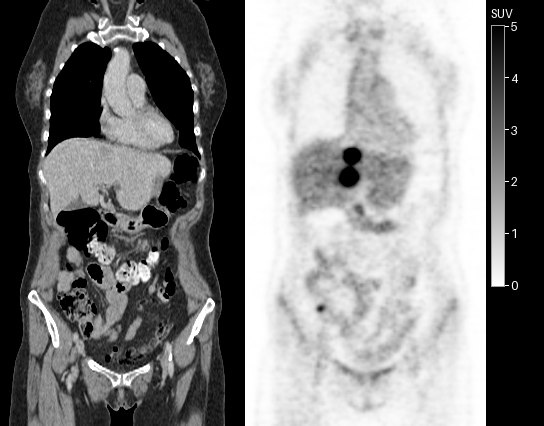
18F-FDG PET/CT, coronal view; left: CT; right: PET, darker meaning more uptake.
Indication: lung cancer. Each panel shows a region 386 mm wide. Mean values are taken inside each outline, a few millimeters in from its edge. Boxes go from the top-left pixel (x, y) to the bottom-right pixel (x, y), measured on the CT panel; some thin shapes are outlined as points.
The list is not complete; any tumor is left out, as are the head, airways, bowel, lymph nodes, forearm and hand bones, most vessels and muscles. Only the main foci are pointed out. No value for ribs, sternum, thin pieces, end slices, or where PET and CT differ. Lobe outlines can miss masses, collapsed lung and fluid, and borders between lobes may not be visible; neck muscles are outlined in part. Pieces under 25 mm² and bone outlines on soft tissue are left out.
The plane lies in the front part of the trunk.
| Structure | Location | Uptake |
|---|---|---|
| gallbladder | (66, 199) to (86, 209) | mean SUV 1.7, below the liver |
| liver | (43, 139) to (169, 217) | mean SUV 2.2 |
| lower lobe of the left lung | (179, 122) to (199, 155) | mean SUV 0.3, well below the liver |
| lower lobe of the right lung | outline (60, 131) (76, 131) (89, 136) (64, 138) (52, 145) (48, 151) (49, 135) (55, 135) | - |
| middle lobe of the right lung | (49, 94) to (99, 136) | mean SUV 0.3, well below the liver |
| upper lobe of the left lung | (133, 43) to (192, 128) | mean SUV 0.3, well below the liver |
| upper lobe of the right lung | (51, 43) to (109, 97) | mean SUV 0.4, well below the liver |
| stomach with its contents | (116, 205) to (167, 232) and (151, 175) to (163, 196) | mean SUV 1.3, below the liver |
| heart muscle | (130, 107) to (174, 145) | mean SUV 1.5, below the liver |
| right atrium | (97, 99) to (118, 140) | mean SUV 1.4, below the liver |
| left ventricle | (147, 116) to (171, 142) | mean SUV 1.3, below the liver |
| right ventricle | (116, 118) to (159, 149) | mean SUV 1.3, below the liver |
| aorta | (104, 51) to (131, 115) | mean SUV 1.5, below the liver |
| left external iliac or femoral artery | (165, 342) to (173, 372) | - |
| right external iliac artery | (73, 332) to (77, 341) | - |
| left external iliac or femoral vein | (161, 353) to (167, 372) | - |
| right external iliac or femoral vein | (76, 340) to (83, 354) | - |
| portal or splenic vein | (101, 178) to (112, 185) | - |
| pulmonary artery | (125, 75) to (144, 108) | mean SUV 1.7, below the liver |
| right gluteus medius | (29, 317) to (37, 344) | mean SUV 0.6 |
| left gluteus minimus | (200, 319) to (208, 335) | - |
| right gluteus minimus | (35, 306) to (47, 344) | mean SUV 0.8 |
| left iliopsoas muscle | (173, 312) to (199, 365) | mean SUV 0.9 |
| right iliopsoas muscle | (51, 313) to (73, 372) | mean SUV 0.8 |
| left iliac bone | outline (208, 298) (213, 300) (214, 305) (211, 311) (204, 315) (197, 333) (190, 342) (187, 342) (198, 320) (198, 315) | mean SUV 1.6 |
| left pubis | outline (146, 364) (148, 364) (147, 371) (135, 374) (131, 379) (129, 386) (123, 384) (123, 373) (131, 372) | mean SUV 2.4 |
| right iliac bone | outline (32, 289) (55, 325) (56, 333) (58, 334) (58, 346) (54, 346) (52, 342) (45, 315) (29, 299) (29, 293) | mean SUV 1.5 |
| right pubis | outline (90, 358) (110, 372) (118, 373) (120, 375) (119, 384) (112, 386) (106, 374) (92, 369) (88, 365) | mean SUV 2.0 |
| left clavicle | (129, 17) to (137, 25) | - |
| right clavicle | (99, 19) to (105, 29) | - |
| sternum | (100, 24) to (137, 44) | - |
| right ribs | (88, 32) to (94, 40) and (72, 45) to (76, 52) and (60, 64) to (63, 68) and (50, 77) to (54, 83) and (46, 90) to (50, 95) and (45, 111) to (49, 119) and (43, 131) to (47, 140) and (41, 150) to (44, 155) and (39, 171) to (44, 181) | - |
| left ribs | (158, 43) to (163, 48) and (175, 56) to (179, 63) and (186, 71) to (190, 76) and (191, 84) to (195, 91) and (193, 103) to (197, 113) and (194, 128) to (199, 134) and (198, 146) to (202, 153) and (198, 169) to (204, 179) | - |
There is also increased uptake at (93, 148) to (116, 187) (peak above the display maximum of SUV 5).